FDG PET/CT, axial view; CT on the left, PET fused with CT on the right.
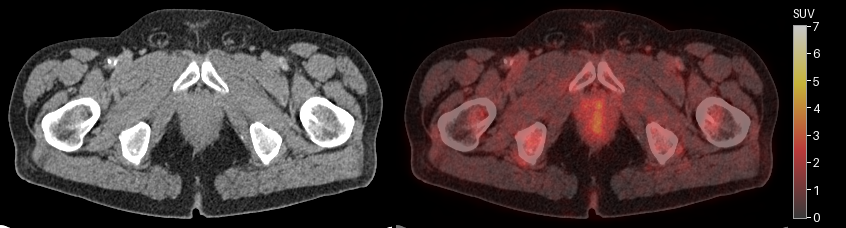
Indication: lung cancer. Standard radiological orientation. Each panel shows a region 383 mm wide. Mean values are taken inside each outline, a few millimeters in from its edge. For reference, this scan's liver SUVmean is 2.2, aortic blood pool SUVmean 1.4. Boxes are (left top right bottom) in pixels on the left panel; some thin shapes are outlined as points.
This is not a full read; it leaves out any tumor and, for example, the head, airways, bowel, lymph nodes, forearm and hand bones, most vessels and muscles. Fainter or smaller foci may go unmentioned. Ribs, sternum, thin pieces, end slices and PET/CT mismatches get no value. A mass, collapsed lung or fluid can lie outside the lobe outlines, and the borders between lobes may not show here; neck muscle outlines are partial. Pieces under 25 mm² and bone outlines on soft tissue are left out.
Pelvis.
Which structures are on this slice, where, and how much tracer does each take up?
| Structure | Location | Uptake |
|---|---|---|
| right femoral artery | (109 59 116 64) | - |
| left gluteus maximus | (218 149 360 198) | SUVmean 0.7 |
| right gluteus maximus | (41 151 179 198) | SUVmean 0.6 |
| left iliopsoas | (294 75 313 98) | SUVmean 1.0 |
| right iliopsoas | (83 69 103 94) | SUVmean 1.0 |
| left ischium | (251 122 280 164) | SUVmean 1.5 |
| left pubic bone | (201 60 228 94) | SUVmean 1.6 |
| right ischium | (120 122 150 164) | SUVmean 1.9 |
| right pubic bone | (174 62 199 91) | SUVmean 1.5 |
| left femur | (300 97 354 147) | SUVmean 1.1 |
| right femur | (42 97 100 151) | SUVmean 1.0 |